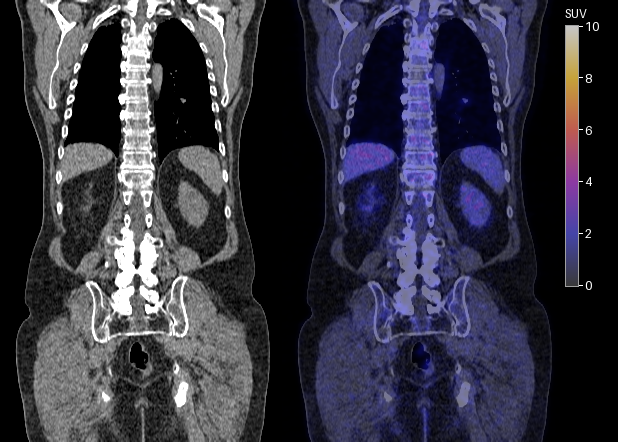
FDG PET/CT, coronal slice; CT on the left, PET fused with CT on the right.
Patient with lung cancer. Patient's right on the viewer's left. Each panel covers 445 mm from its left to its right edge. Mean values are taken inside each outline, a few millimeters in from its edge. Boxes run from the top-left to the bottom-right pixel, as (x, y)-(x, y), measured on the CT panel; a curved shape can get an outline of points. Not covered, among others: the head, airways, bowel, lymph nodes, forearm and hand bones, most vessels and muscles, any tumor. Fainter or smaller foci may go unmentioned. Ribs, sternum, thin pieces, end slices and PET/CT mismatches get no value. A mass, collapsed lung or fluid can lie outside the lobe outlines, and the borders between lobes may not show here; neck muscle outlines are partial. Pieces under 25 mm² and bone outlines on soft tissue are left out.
The plane lies in the back part of the trunk.
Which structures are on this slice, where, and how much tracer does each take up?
Anatomy and uptake:
Left kidney: (178, 182)-(207, 226); SUVmean 2.1
Right kidney: (83, 206)-(88, 209)
Liver: (61, 144)-(112, 179); SUVmean 2.4
Left lower lobe: (153, 58)-(217, 160); SUVmean 0.5
Right lower lobe: (65, 64)-(119, 154); SUVmean 0.5
Left upper lobe: (152, 19)-(206, 76); SUVmean 0.4
Right upper lobe: (83, 22)-(121, 66); SUVmean 0.4
Spleen: (178, 146)-(222, 194); SUVmean 1.9
Aorta: (152, 64)-(162, 95)
Left deep back muscles: (156, 266)-(174, 276)
Right deep back muscles: (103, 272)-(110, 276)
Left gluteus maximus: (196, 322)-(250, 441); SUVmean 0.7
Right gluteus maximus: (36, 318)-(103, 441); SUVmean 0.7
Left gluteus medius: (185, 281)-(213, 325); SUVmean 0.7
Right gluteus medius: (67, 285)-(91, 325); SUVmean 0.7
Left psoas: (156, 202)-(168, 231)
Right psoas: (115, 204)-(118, 214)
Left ilium: (167, 275)-(187, 336); SUVmean 1.2
Left ischium: (174, 380)-(187, 405); SUVmean 0.8
Left hip bone: (173, 363)-(178, 374)
Right ilium: (86, 281)-(107, 342); SUVmean 1.0
Right ischium: (103, 391)-(109, 402)
Sacrum: (106, 298)-(171, 338); SUVmean 0.9
Left clavicle: (188, 0)-(197, 3)
Right clavicle: (81, 0)-(85, 1)
Left scapula: outline (198, 0) (207, 7) (218, 7) (218, 10) (223, 19) (221, 33) (224, 41) (224, 57) (226, 60) (225, 81) (228, 94) (228, 98) (224, 106) (221, 102) (224, 95) (225, 72) (223, 43) (216, 26) (212, 25) (209, 21) (199, 16) (199, 13) (197, 12); SUVmean 1.1
Right scapula: outline (41, 0) (59, 0) (58, 12) (65, 21) (74, 22) (74, 25) (64, 34) (59, 45) (57, 66) (52, 73) (50, 93) (54, 101) (53, 108) (49, 106) (49, 84) (51, 73) (56, 65) (56, 52) (60, 42) (61, 30) (53, 11) (44, 5); SUVmean 1.1
Vertebrae (parts of 17 levels): (128, 0)-(137, 5) and (147, 0)-(168, 6) and (122, 6)-(135, 16) and (147, 7)-(154, 18) and (129, 21)-(135, 35) and (138, 22)-(147, 38) and (125, 37)-(147, 51) and (124, 52)-(147, 66) and (123, 69)-(147, 83) and (124, 84)-(147, 98) and (123, 99)-(149, 115) and (123, 116)-(151, 132) and (123, 133)-(151, 149) and (122, 152)-(151, 168) and (121, 170)-(151, 186) and (123, 191)-(132, 203) and (141, 191)-(151, 207) and (122, 214)-(129, 229) and (146, 214)-(151, 226) and (108, 228)-(133, 263) and (139, 232)-(162, 267) and (115, 249)-(157, 286) and (106, 262)-(107, 267) and outline (118, 273) (119, 287) (122, 290) (133, 287) (133, 293) (128, 295) (127, 299) (120, 299) (118, 291) (119, 287) (115, 284) (115, 277) and (155, 277)-(157, 284) and (139, 287)-(154, 302); SUVmean 1.7
Right ribs: outline (112, 6) (119, 6) (119, 8) (109, 16) (106, 16) (99, 21) (95, 27) (92, 27) (97, 17) (105, 13) (109, 7) and (122, 19)-(127, 25) and (122, 34)-(127, 42) and (80, 43)-(86, 53) and (122, 47)-(125, 57) and (73, 64)-(79, 72) and (120, 64)-(123, 70) and (70, 81)-(76, 89) and (67, 96)-(74, 104) and (64, 109)-(70, 119) and (62, 125)-(67, 138) and (59, 146)-(63, 158) and (56, 170)-(60, 183) and (56, 202)-(61, 213)
Left ribs: (158, 9)-(169, 14) and (181, 19)-(193, 31) and (149, 21)-(155, 29) and (147, 36)-(150, 44) and (199, 43)-(206, 51) and (206, 60)-(210, 66) and (208, 73)-(213, 81) and (210, 86)-(215, 95) and (211, 103)-(217, 111) and (214, 120)-(220, 132) and (218, 142)-(224, 154) and (223, 170)-(227, 181) and (225, 206)-(229, 216)